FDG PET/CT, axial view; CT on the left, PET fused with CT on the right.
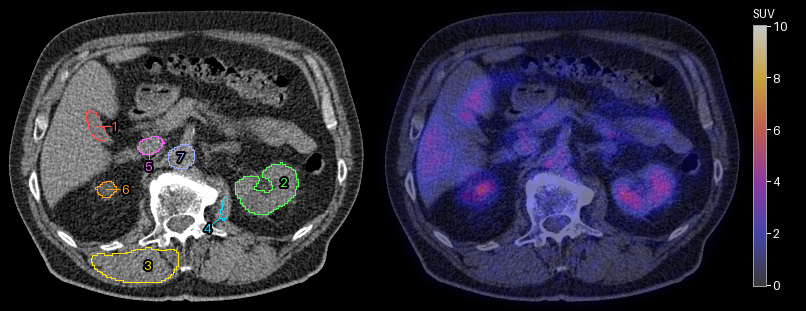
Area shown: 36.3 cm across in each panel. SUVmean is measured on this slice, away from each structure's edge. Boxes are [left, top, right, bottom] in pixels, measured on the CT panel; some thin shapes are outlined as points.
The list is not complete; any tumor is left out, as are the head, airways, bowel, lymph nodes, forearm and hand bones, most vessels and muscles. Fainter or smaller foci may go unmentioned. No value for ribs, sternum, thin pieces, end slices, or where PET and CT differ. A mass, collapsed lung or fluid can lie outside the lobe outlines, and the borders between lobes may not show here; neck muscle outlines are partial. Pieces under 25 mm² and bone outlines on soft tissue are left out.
Abdomen.
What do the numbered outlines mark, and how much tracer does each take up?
1: gallbladder, SUVmean 1.6
2: left kidney, SUVmean 3.1
3: right deep back muscles, SUVmean 0.8
4: left psoas
5: inferior vena cava, SUVmean 2.5
6: right kidney
7: aorta, SUVmean 2.5
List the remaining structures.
Left adrenal gland: [211, 142, 238, 152]
Right adrenal gland: [126, 152, 141, 160]
Liver: [40, 61, 118, 206] and [106, 47, 147, 61]; SUVmean 1.9
Pancreas: outline 183,98 207,102 207,109 221,116 220,121 230,122 233,134 217,128 217,124 212,123 201,109 179,123 168,121 164,126 155,125 155,119 161,118 169,107; SUVmean 1.7
Stomach: [135, 84, 178, 111]; SUVmean 0.9
Portal and splenic vein: [165, 122, 178, 129] and [191, 113, 204, 121]
Left deep back muscles: [192, 235, 273, 280]; SUVmean 0.7
Right psoas: [140, 210, 147, 226]
Vertebra: [140, 173, 225, 246]; SUVmean 1.6
Right ribs: [29, 170, 37, 198] and [57, 230, 74, 246] and [100, 243, 121, 249]
Left ribs: [339, 159, 345, 181] and [294, 224, 311, 238]
On PET there is increased uptake at [245, 192, 256, 200] and [282, 185, 288, 189], in or next to the left kidney (brightest of these: peak SUV 4.8 in this picture). Increased uptake in or close to the right kidney lies at [101, 185, 110, 194]; peak SUV 5.2 in this picture.